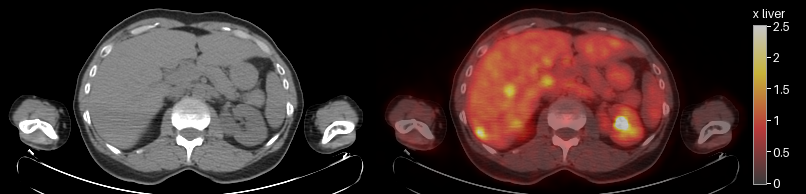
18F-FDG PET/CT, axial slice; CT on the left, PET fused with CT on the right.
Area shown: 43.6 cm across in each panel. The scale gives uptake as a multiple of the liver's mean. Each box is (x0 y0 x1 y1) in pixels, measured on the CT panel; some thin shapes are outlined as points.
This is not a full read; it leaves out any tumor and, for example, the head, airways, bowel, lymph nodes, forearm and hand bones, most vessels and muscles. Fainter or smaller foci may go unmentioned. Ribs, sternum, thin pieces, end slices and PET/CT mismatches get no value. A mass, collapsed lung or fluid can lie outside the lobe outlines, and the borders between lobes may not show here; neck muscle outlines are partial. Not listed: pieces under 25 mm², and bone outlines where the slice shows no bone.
Abdominal level.
The left kidney is at (222 105 266 145), mean uptake 1.3 times the liver's. Liver, (91 29 256 149), mean uptake on this slice 1.0 times the whole liver's mean. Pancreas (180 64 237 97): mean uptake 0.7 times the liver's. Spleen, (265 71 285 128), mean uptake 0.7 times the liver's. Stomach, (230 62 257 90), mean uptake 0.9 times the liver's. Aorta: (192 84 206 99). Inferior vena cava: (166 83 184 96). Left deep back muscles (193 144 248 170): mean uptake 0.3 times the liver's. Right deep back muscles, (128 145 185 169), mean uptake 0.3 times the liver's. Left psoas: (210 115 221 136). Right psoas at (161 114 171 134). The left humerus is at (323 121 353 142), mean uptake 0.1 times the liver's. The right humerus is at (20 119 56 138), mean uptake 0.2 times the liver's. The vertebra is at (172 114 209 129) and outline 178,137 189,142 195,139 200,139 201,141 200,144 195,145 191,149 188,161 187,149 183,145 177,143. Right ribs at (101 47 108 55) and (90 66 95 76) and (85 84 88 92) and (84 111 89 123) and (106 144 119 153). The left ribs are at (277 64 284 74) and (284 80 288 88) and (287 103 292 114) and (267 135 277 145).
On PET there is increased uptake at (239 116 252 130), in or next to the left kidney (peak over 2.5 x liver, where the scale ends).